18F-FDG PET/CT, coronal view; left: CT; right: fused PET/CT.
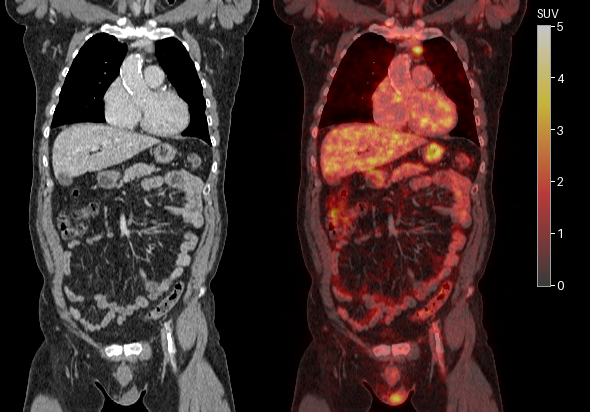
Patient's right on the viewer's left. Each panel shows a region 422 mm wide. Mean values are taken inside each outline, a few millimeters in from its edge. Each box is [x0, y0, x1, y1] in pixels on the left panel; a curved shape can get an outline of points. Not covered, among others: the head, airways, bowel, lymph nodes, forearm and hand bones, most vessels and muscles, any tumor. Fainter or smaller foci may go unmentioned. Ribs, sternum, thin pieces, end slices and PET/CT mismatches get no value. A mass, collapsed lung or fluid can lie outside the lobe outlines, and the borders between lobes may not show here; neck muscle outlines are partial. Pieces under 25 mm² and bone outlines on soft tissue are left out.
The plane lies in the front part of the trunk.
Gallbladder, [58, 174, 71, 184], SUVmean 1.4. Liver, [52, 124, 158, 177], SUVmean 2.2. Left lower lobe: [182, 124, 210, 143]. Right lower lobe: [51, 118, 87, 126]. The right middle lobe is at [52, 81, 111, 123], SUVmean 0.5. Left upper lobe, [154, 37, 206, 126], SUVmean 0.6. Right upper lobe [65, 34, 125, 83]: SUVmean 0.6. Pancreas, outline 134,163 144,163 158,169 154,169 146,175 133,177 129,181 123,181 122,184 117,186 120,180 123,179 124,170, SUVmean 1.9. Stomach, [96, 170, 119, 186] and [154, 144, 175, 162], SUVmean 1.9; in or next to it: peak SUV 4.2 in this picture. The myocardium is at outline 155,90 170,90 182,97 186,103 188,121 183,130 177,134 157,136 147,132 141,126 141,109 148,123 160,131 174,129 183,119 183,109 180,103 172,96 157,98 152,95, SUVmean 1.7. The right atrium is at [104, 79, 139, 126], SUVmean 1.7. The left ventricle is at [140, 96, 182, 130], SUVmean 2.1. The aorta is at [120, 54, 149, 102], SUVmean 1.6. The left external iliac or femoral artery is at [165, 324, 173, 351]. Left external iliac or femoral vein: [161, 330, 168, 353]. Portal and splenic vein: [91, 146, 98, 151]. The pulmonary artery is at [143, 66, 163, 87], SUVmean 1.4. The left iliopsoas is at [177, 302, 200, 347], SUVmean 0.7. The left pubic bone near the pubic tubercle is at [124, 343, 140, 355], SUVmean 1.6. Right pubic bone near the pubic tubercle at [105, 345, 121, 355]. Left clavicle: [149, 21, 154, 27]. Right clavicle: [118, 19, 125, 25]. Sternum at [121, 26, 152, 38]. The right ribs are at [101, 24, 120, 36] and [86, 34, 90, 40] and [73, 51, 78, 57] and [63, 67, 67, 76] and [56, 88, 60, 95] and [49, 105, 54, 113] and [44, 127, 48, 138] and [43, 155, 47, 166]. Left ribs at [152, 28, 172, 38] and [183, 43, 187, 50] and [194, 62, 198, 70] and [201, 81, 204, 87] and [205, 99, 209, 106] and [207, 116, 211, 124] and [210, 137, 215, 145] and [212, 161, 215, 171] and [204, 184, 208, 192].
Focal uptake in the chest, left of the midline, next to the left upper lobe, at [144, 47, 153, 53]: peak SUV 4.4 in this picture.